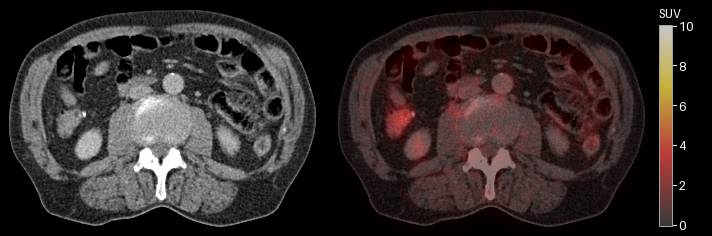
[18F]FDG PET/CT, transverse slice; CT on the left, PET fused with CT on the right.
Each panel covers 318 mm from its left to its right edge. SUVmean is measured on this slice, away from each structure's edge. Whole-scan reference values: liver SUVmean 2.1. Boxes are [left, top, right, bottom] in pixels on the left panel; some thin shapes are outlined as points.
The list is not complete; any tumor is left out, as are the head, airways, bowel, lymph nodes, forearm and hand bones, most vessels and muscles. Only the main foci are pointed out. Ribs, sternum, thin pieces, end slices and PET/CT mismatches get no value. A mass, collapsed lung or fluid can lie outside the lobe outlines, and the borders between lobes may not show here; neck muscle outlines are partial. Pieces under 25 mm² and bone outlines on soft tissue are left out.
The slice passes through the abdomen.
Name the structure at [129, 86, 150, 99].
Inferior vena cava.
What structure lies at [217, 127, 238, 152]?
Left kidney.
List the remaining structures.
Vertebrae (parts of two levels): [137, 99, 159, 113] and [134, 148, 149, 170] and [170, 149, 186, 167] and outline 150,155 156,158 158,168 169,155 177,163 176,167 166,172 163,180 163,199 157,196 157,174 151,168 144,167
Right psoas: [108, 106, 128, 154]; SUVmean about 0.8
Right kidney: [75, 129, 101, 159]
Aorta: [163, 73, 184, 92]; SUVmean about 1.1, below the liver
Right deep back muscles: [85, 166, 153, 206]; SUVmean about 0.7
Left psoas: [189, 109, 211, 152]; SUVmean about 0.7
Left deep back muscles: [169, 164, 231, 208]; SUVmean about 0.5